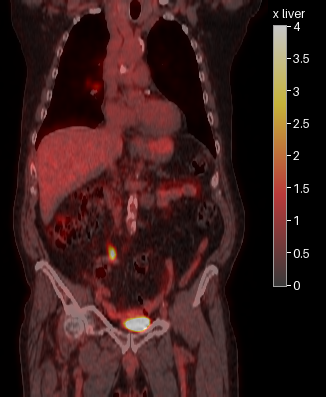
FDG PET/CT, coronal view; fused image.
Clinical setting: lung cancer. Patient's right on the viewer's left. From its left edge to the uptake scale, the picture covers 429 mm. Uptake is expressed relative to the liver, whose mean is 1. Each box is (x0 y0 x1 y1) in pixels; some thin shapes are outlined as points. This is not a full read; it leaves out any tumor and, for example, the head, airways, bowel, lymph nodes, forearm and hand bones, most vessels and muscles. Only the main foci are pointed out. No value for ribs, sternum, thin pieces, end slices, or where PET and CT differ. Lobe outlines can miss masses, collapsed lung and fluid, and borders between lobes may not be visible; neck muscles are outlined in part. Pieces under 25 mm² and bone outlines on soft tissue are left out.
The plane lies in the middle of the trunk.
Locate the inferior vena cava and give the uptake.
At (105 119 121 146) and (108 159 114 171) and (115 216 119 224); mean uptake 0.8 times the liver's.
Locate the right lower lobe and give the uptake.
Outline 56,109 82,109 83,113 101,113 102,118 94,127 91,124 65,124 64,127 55,127 54,130 43,133 36,146 39,131 46,116 48,113 55,113; mean uptake 0.4 times the liver's.
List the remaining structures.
Left ribs: (163 13 172 21) and (182 25 187 33) and (191 41 196 49) and (196 56 200 62) and (199 72 203 80) and (203 94 207 102) and (207 113 212 124) and (215 141 219 152)
Right middle lobe: (48 81 102 112); mean uptake 0.3 times the liver's
Left lower lobe: (196 134 215 155)
Left external iliac or femoral vein: (160 306 166 318)
Aorta: (119 41 142 102) and (126 188 137 230); mean uptake 0.9 times the liver's
Left thyroid lobe: (137 0 151 24); mean uptake 0.5 times the liver's
Right gluteus minimus: (42 275 55 312); mean uptake 0.4 times the liver's
Left pubic bone: outline 157,319 159,322 167,322 167,330 163,330 162,333 153,333 152,337 141,343 133,352 131,334 145,331; mean uptake 0.5 times the liver's
Left external iliac artery: (163 303 167 308)
Left iliopsoas: (171 275 201 346); mean uptake 0.4 times the liver's
Right iliopsoas: (59 275 91 305) and (60 341 72 355); mean uptake 0.5 times the liver's
Right atrium: (104 94 133 127); mean uptake 0.8 times the liver's
Left ventricle: (135 100 175 130); mean uptake 0.8 times the liver's
Right thyroid lobe: (118 0 129 21); mean uptake 0.7 times the liver's
Left gluteus minimus: (206 281 214 293)
Myocardium: outline 152,97 164,97 165,100 172,100 178,106 181,113 181,127 175,133 145,133 139,127 138,119 142,125 152,128 153,131 168,131 169,128 173,128 176,124 174,109 170,105 165,105 164,102 147,102
Portal and splenic vein: (149 166 155 168)
Right femur: (64 316 83 340); mean uptake 0.3 times the liver's
Left ilium: outline 207,266 214,266 216,274 212,274 208,278 205,290 199,297 199,302 197,305 194,305 198,288; mean uptake 0.4 times the liver's
Urinary bladder: (120 319 148 330); peak over 4 x liver, where the scale ends
Right iliac artery: (96 291 99 296)
Stomach: (136 138 173 162); mean uptake 0.9 times the liver's
Right upper lobe: (56 13 108 80); mean uptake 0.2 times the liver's
Pulmonary artery: (130 66 148 87); mean uptake 0.8 times the liver's
Left clavicle: (160 0 167 5)
Pancreas: (156 169 169 177) and (113 184 115 187)
Left upper lobe: (148 19 211 133); mean uptake 0.2 times the liver's
Right iliac vein: (94 294 101 305)
Right ilium, acetabulum and pubic bone: outline 42,259 55,272 63,287 69,291 80,309 85,309 86,306 94,306 97,312 101,313 105,321 109,322 113,328 128,334 129,346 125,352 122,352 122,347 116,343 107,330 104,330 103,333 87,333 82,321 79,321 74,315 67,315 61,297 54,290 51,278 44,271 40,271 39,268 36,271 35,266 37,263 41,263; mean uptake 0.5 times the liver's
Right gluteus medius: (36 284 44 305)
Right ribs: (90 9 99 15) and (73 16 79 24) and (63 34 67 40) and (57 50 61 55) and (52 69 56 77) and (47 91 51 99) and (41 106 45 118) and (32 134 36 143) and (31 163 36 174)
Liver: (35 125 121 224); here 1.0 times the whole liver's mean
There is also increased uptake at (108 247 115 258) (peak over 4 x liver, where the scale ends), outside the named organs.